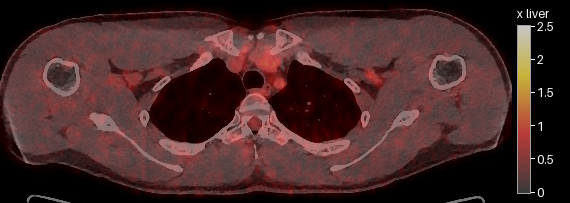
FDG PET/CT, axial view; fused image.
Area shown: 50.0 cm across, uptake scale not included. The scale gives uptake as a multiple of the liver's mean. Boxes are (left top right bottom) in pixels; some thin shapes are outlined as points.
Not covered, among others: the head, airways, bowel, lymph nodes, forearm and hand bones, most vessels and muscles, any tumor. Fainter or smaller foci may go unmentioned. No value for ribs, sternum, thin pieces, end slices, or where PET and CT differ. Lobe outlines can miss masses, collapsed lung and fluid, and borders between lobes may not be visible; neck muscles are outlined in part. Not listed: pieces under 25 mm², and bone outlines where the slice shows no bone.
Chest.
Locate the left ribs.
At (295 45 320 67) and (345 78 359 91) and (361 111 370 125) and outline 271,112 287,129 307,141 327,145 350,140 350,144 336,153 312,153 272,123.
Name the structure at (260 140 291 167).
Left deep back muscles, mean uptake 0.3 times the liver's.
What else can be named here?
Right humerus: (43 59 79 95); mean uptake 0.1 times the liver's
Right scapula: outline 92,114 108,116 120,132 144,153 167,165 180,166 182,170 175,172 146,158 119,133 107,133 98,129; mean uptake 0.2 times the liver's
Left scapula: outline 413,111 417,116 409,127 391,130 383,141 360,161 344,169 332,170 335,165 347,165 363,156 381,141 399,114
Vertebrae (parts of two levels): (241 94 268 107) and (222 113 286 144); mean uptake 0.4 times the liver's
Right clavicle: (210 30 238 55); mean uptake 0.5 times the liver's
Left humerus: (430 56 466 89); mean uptake 0.1 times the liver's
Right deep back muscles: (218 140 251 171); mean uptake 0.3 times the liver's
Left upper lobe: (270 61 361 142); mean uptake 0.2 times the liver's
Left clavicle: (272 30 298 53); mean uptake 0.4 times the liver's
Right upper lobe: (149 59 244 142); mean uptake 0.2 times the liver's
Right ribs: (191 46 212 69) and (154 75 170 90) and (140 109 148 125) and outline 236,112 239,113 238,122 196,153 174,153 158,142 163,139 180,145 199,146 225,127